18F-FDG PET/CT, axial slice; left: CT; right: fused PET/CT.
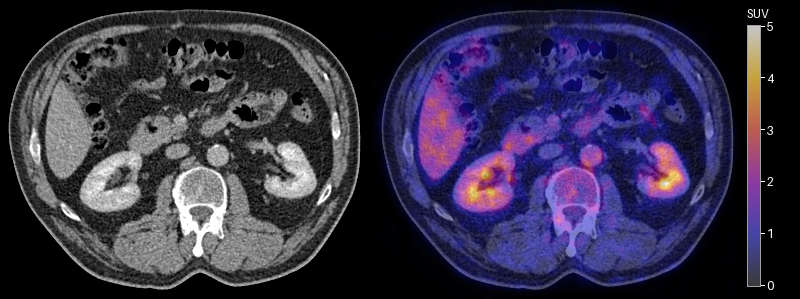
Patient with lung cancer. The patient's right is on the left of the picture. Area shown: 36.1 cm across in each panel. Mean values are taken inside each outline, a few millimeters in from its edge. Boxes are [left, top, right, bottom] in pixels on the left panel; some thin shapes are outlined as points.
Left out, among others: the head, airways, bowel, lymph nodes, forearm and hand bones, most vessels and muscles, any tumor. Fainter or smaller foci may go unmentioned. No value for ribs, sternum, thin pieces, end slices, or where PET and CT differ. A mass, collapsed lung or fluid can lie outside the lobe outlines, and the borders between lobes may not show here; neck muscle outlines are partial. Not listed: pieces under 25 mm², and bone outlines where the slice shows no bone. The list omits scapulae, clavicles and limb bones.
Abdomen.
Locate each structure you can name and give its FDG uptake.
| Structure | Location | Uptake |
|---|---|---|
| left kidney | [265, 142, 316, 198] | SUVmean about 2.8 |
| right kidney | [80, 151, 141, 212] | SUVmean about 2.5 |
| liver | [45, 82, 90, 178] | SUVmean about 2.2 |
| pancreas | [154, 116, 185, 142] | SUVmean about 1.3 |
| aorta | [206, 145, 228, 165] | SUVmean about 2.0 |
| inferior vena cava | [166, 143, 188, 158] | SUVmean about 1.0 |
| left deep back muscles | [206, 227, 281, 267] | SUVmean about 0.8 |
| right deep back muscles | [117, 228, 190, 270] | SUVmean about 0.8 |
| left psoas | [228, 176, 247, 215] | SUVmean about 1.0 |
| right psoas | [157, 177, 170, 216] | SUVmean about 0.8 |
| vertebrae (parts of two levels) | [174, 166, 225, 236] and [188, 220, 196, 230] and [194, 222, 214, 255] | SUVmean about 1.7 |
| right ribs | [31, 130, 39, 159] and [60, 202, 79, 219] | - |
| left ribs | [332, 113, 339, 136] and [319, 183, 330, 202] | - |
Increased uptake in or close to the left kidney lies at [287, 175, 302, 187]; peak over SUV 5, where the scale ends. Increased uptake in or close to the right kidney lies at [97, 189, 103, 196]; peak SUV 4.4 in this picture.